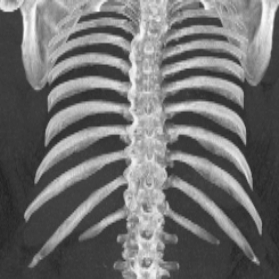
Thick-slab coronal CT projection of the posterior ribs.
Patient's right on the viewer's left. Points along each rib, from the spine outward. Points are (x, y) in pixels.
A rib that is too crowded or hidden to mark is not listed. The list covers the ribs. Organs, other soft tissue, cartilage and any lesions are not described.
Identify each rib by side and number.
Left 1st rib: (204, 3)
Left 2nd rib: (183, 3)
Right 3rd rib: (83, 15)
Left 3rd rib: (182, 15) (203, 13)
Right 4th rib: (123, 24) (102, 22) (81, 25)
Left 4th rib: (180, 33) (201, 28) (222, 31)
Right 5th rib: (120, 41) (100, 38) (78, 42)
Left 5th rib: (177, 49) (199, 43) (219, 46)
Right 6th rib: (117, 62) (96, 58) (75, 61)
Left 6th rib: (175, 67) (196, 62) (216, 64)
Right 7th rib: (116, 86) (95, 81) (75, 86)
Left 7th rib: (175, 87) (195, 81) (216, 85)
Right 8th rib: (117, 108) (96, 106) (76, 112)
Left 8th rib: (175, 107) (196, 106) (218, 113)
Right 9th rib: (118, 130) (97, 133) (77, 142)
Left 9th rib: (177, 132) (197, 133) (218, 145)
Right 10th rib: (118, 155) (97, 163) (76, 174)
Left 10th rib: (176, 154) (197, 163) (217, 176)
Right 11th rib: (117, 182) (95, 198) (74, 219)
Left 11th rib: (175, 181) (196, 194) (216, 213)
Right 12th rib: (116, 216) (95, 229)
Left 12th rib: (174, 216) (195, 228) (215, 240)